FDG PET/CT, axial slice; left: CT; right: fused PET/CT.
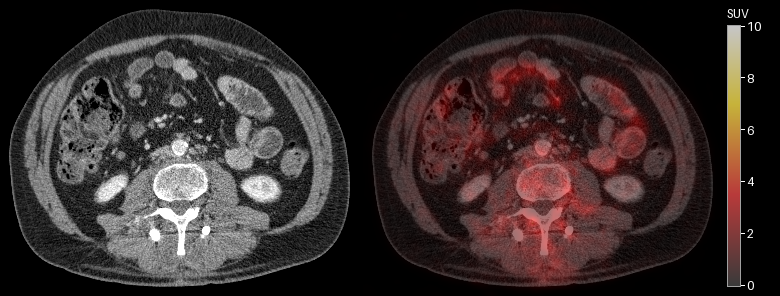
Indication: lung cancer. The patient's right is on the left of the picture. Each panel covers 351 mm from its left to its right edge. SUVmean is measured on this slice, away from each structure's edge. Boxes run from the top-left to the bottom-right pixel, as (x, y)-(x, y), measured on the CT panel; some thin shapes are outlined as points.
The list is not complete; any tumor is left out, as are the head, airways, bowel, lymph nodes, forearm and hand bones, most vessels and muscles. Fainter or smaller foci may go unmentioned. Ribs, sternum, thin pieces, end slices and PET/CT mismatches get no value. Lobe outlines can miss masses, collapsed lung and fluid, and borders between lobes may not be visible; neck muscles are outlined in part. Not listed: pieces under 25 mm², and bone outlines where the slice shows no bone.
Abdomen.
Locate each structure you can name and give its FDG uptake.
The left kidney is at (241, 174)-(280, 201). Right kidney: (95, 173)-(128, 203). Aorta: (172, 139)-(188, 155). IVC: (155, 148)-(165, 153). The left paraspinal muscles are at (190, 222)-(251, 269), mean SUV 1.0. Right paraspinal muscles (112, 231)-(175, 270): mean SUV 1.2. Left psoas muscle (207, 162)-(237, 206): mean SUV 1.0. Right psoas muscle, (122, 170)-(151, 212), mean SUV 1.1. Vertebra (153, 164)-(206, 200) and outline (159, 208) (168, 208) (178, 216) (197, 208) (197, 215) (185, 227) (183, 254) (178, 254) (178, 227) (169, 218) (153, 213): mean SUV 2.4.